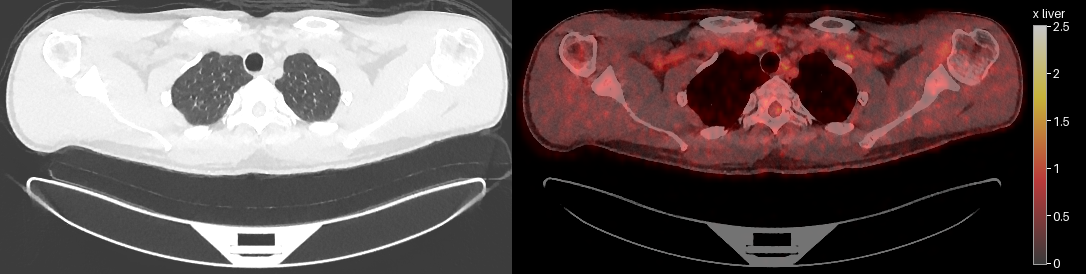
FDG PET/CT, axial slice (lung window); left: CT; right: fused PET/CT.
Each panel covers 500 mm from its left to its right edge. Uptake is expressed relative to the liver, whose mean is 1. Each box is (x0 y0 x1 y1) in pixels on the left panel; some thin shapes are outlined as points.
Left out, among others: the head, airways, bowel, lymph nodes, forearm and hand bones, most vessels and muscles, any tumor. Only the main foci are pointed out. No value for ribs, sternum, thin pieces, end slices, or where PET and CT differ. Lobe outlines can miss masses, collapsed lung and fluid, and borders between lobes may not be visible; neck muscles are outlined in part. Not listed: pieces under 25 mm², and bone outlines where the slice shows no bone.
Lower neck and top of the chest.
[{"structure": "left upper lobe", "location": "(275 52 341 123)", "uptake": "mean uptake 0.2 times the liver's"}, {"structure": "right upper lobe", "location": "(170 50 252 126)", "uptake": "mean uptake 0.2 times the liver's"}, {"structure": "left deep back muscles", "location": "(264 125 294 150)", "uptake": "mean uptake 0.5 times the liver's"}, {"structure": "right deep back muscles", "location": "(223 125 254 152)", "uptake": "mean uptake 0.5 times the liver's"}, {"structure": "left clavicle", "location": "(288 17 335 31)", "uptake": "mean uptake 0.2 times the liver's"}, {"structure": "right clavicle", "location": "(187 17 240 34)", "uptake": "mean uptake 0.4 times the liver's"}, {"structure": "left humerus", "location": "(431 29 483 85)", "uptake": "mean uptake 0.4 times the liver's"}, {"structure": "right humerus", "location": "(43 32 80 75)", "uptake": "mean uptake 0.6 times the liver's"}, {"structure": "left scapula", "location": "outline 424,64 443,81 444,88 441,91 428,89 418,102 382,123 361,138 357,145 352,148 345,145 353,133 377,123 404,102 411,78", "uptake": "mean uptake 0.6 times the liver's"}, {"structure": "right scapula", "location": "outline 92,66 105,86 115,112 127,123 162,136 169,144 168,149 164,149 154,135 118,120 105,103 78,92 75,86 78,78", "uptake": "mean uptake 0.6 times the liver's"}, {"structure": "vertebrae (parts of two levels)", "location": "(242 78 275 94) and (229 96 289 135)", "uptake": "mean uptake 0.7 times the liver's"}, {"structure": "right ribs", "location": "(180 53 202 72) and (161 91 170 106) and (222 93 240 119) and (184 126 211 138)"}, {"structure": "left ribs", "location": "(318 59 334 72) and (341 91 351 104) and (277 95 301 120) and (306 122 337 134)"}]